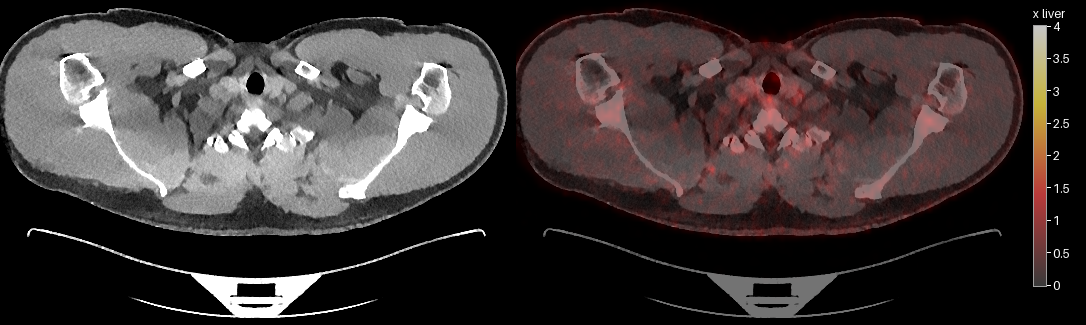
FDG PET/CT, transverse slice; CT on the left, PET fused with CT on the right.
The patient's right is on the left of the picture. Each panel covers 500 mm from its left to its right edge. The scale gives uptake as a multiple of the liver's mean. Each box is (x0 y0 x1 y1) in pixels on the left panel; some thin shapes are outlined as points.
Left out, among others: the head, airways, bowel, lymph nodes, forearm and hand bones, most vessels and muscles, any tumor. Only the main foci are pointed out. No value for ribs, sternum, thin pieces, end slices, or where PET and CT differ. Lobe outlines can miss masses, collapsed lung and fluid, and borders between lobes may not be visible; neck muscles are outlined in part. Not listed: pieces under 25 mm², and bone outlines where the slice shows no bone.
The slice passes through the thoracic inlet.
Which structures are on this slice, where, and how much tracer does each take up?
Left thyroid lobe: (269 78 283 97). The right thyroid lobe is at (226 78 241 95). Left deep back muscles, (261 150 293 189), mean uptake 0.3 times the liver's. Right deep back muscles, (218 150 250 186), mean uptake 0.3 times the liver's. Left clavicle, (293 60 318 79), mean uptake 0.3 times the liver's. The right clavicle is at (186 58 209 77), mean uptake 0.2 times the liver's. Left humerus (414 61 450 112): mean uptake 0.3 times the liver's. The right humerus is at (60 52 100 98), mean uptake 0.2 times the liver's. Left scapula, outline 408,104 415,104 432,116 426,131 413,135 367,184 360,197 342,197 341,190 363,181 396,149 399,127, mean uptake 0.5 times the liver's. Right scapula outline 98,90 105,90 106,112 120,151 136,169 160,182 165,194 159,194 154,183 127,166 108,135 87,128 80,115 81,104: mean uptake 0.5 times the liver's. Vertebrae (parts of two levels) (238 109 269 132) and (213 132 243 154) and (265 132 294 149): mean uptake 0.6 times the liver's. Right rib: (207 137 211 143). The left rib is at (291 128 313 143).